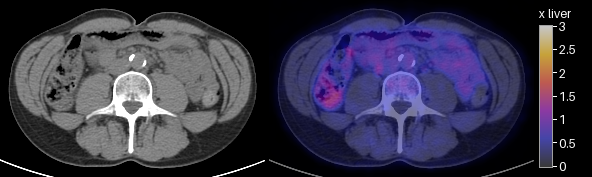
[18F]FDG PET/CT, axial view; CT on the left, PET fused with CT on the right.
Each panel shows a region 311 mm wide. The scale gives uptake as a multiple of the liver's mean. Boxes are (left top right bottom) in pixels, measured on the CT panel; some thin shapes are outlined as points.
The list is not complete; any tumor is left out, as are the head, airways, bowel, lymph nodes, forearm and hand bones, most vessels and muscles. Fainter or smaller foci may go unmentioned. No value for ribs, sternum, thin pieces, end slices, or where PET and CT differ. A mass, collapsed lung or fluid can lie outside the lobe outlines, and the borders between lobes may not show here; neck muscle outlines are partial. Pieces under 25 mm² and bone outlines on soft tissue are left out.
Abdominal level.
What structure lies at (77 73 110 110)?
Right psoas, mean uptake 0.3 times the liver's.
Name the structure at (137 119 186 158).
Left deep back muscles, mean uptake 0.3 times the liver's.
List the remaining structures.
Aorta: (130 54 145 67)
Vertebra: outline 131,71 148,79 152,102 172,115 157,113 150,117 136,117 132,128 132,151 129,152 130,127 126,117 114,113 97,113 87,117 111,103 116,79; mean uptake 0.7 times the liver's
Left psoas: (154 74 185 110); mean uptake 0.3 times the liver's
Inferior vena cava: (121 64 125 69)
Right deep back muscles: (78 119 127 157); mean uptake 0.3 times the liver's